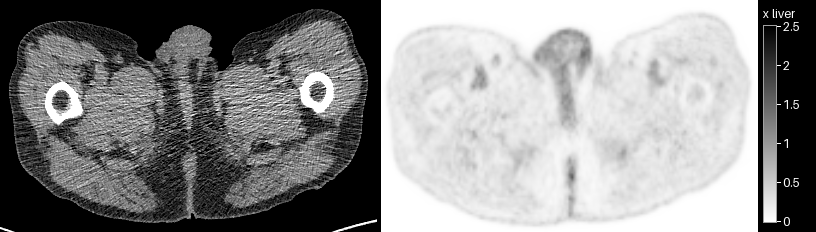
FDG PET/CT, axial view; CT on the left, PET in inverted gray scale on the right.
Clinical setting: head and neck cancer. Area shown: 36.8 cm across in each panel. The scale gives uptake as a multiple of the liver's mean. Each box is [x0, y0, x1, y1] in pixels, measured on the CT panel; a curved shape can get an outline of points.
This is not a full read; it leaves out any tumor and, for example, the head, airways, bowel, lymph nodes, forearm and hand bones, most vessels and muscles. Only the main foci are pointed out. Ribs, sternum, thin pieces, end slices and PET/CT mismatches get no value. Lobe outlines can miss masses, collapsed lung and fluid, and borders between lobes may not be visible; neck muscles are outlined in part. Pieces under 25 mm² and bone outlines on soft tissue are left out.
Level of the upper thighs, below the pelvic bones.
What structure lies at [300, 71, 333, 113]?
Left femur, about 0.3 x liver.
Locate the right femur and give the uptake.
At [45, 81, 82, 123]; about 0.2 x liver.
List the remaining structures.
Right gluteus maximus: [45, 141, 151, 208]; about 0.3 x liver
Left gluteus maximus: [231, 132, 330, 204]; about 0.3 x liver